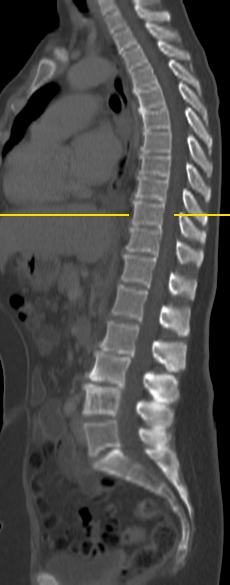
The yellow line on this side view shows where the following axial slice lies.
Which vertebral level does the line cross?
Level: T10.
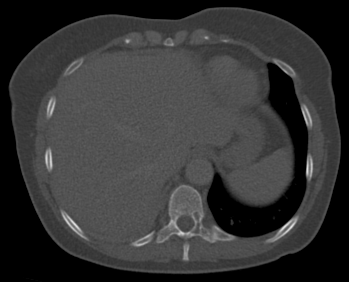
CT, axial slice, bone window.
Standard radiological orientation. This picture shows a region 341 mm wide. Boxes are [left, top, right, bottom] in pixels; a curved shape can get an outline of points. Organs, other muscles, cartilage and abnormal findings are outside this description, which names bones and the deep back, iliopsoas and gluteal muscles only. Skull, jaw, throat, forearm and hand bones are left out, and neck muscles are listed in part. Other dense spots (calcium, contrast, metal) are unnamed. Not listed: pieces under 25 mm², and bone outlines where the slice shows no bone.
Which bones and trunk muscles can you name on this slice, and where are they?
[{"structure": "part of T9", "location": "[184, 241, 189, 259]"}, {"structure": "T10 vertebra", "location": "[156, 184, 215, 242]"}, {"structure": "left 6th rib", "location": "[275, 60, 295, 77]"}, {"structure": "left 7th rib", "location": "[301, 104, 311, 128]"}, {"structure": "left 8th rib", "location": "[305, 155, 312, 180]"}, {"structure": "left 9th rib", "location": "[264, 217, 297, 242]"}, {"structure": "left 10th rib", "location": "[209, 226, 234, 240]"}, {"structure": "right 6th rib", "location": "[64, 58, 81, 74]"}, {"structure": "right 7th rib", "location": "[47, 98, 55, 119]"}, {"structure": "right 8th rib", "location": "[45, 149, 52, 171]"}, {"structure": "right 9th rib", "location": "[62, 211, 89, 240]"}, {"structure": "right 10th rib", "location": "[133, 233, 154, 245]"}, {"structure": "left deep back muscles", "location": "[190, 240, 249, 260]"}, {"structure": "right deep back muscles", "location": "[135, 238, 181, 259]"}]